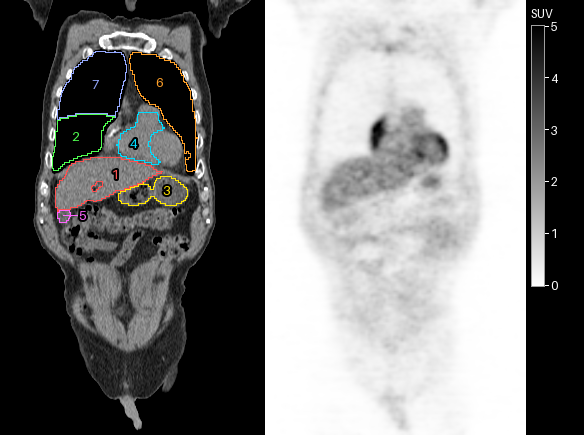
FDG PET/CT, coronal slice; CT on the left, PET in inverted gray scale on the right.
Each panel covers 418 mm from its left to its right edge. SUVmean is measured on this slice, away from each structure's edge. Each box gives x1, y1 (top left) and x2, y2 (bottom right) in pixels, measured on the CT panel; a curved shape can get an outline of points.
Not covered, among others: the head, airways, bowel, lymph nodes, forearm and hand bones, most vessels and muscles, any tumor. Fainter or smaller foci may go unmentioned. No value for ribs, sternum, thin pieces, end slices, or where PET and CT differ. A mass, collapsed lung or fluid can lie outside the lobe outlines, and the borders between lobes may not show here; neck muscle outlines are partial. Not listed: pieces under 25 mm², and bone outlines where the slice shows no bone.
The plane lies in the front part of the trunk.
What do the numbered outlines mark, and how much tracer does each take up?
1: liver, SUVmean 2.1
2: right middle lobe, SUVmean 0.3
3: stomach, SUVmean 1.1
4: right ventricle, SUVmean 2.0
5: gallbladder, SUVmean 1.2
6: left upper lobe, SUVmean 0.3
7: right upper lobe, SUVmean 0.3
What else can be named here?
Left lower lobe: x1=185 y1=152 x2=189 y2=158
Right lower lobe: x1=88 y1=152 x2=95 y2=155
Myocardium: x1=149 y1=129 x2=183 y2=164; SUVmean 3.0
Right atrium: x1=102 y1=116 x2=119 y2=151; SUVmean 4.1
Left ventricle: x1=160 y1=137 x2=178 y2=160; SUVmean 2.6
Aorta: x1=120 y1=94 x2=129 y2=113
Pulmonary artery: x1=138 y1=103 x2=157 y2=111
Sternum: x1=110 y1=30 x2=145 y2=50
Right ribs: x1=99 y1=37 x2=101 y2=44 and x1=82 y1=49 x2=90 y2=57 and x1=66 y1=69 x2=70 y2=78 and x1=57 y1=88 x2=60 y2=96 and x1=52 y1=107 x2=56 y2=117 and x1=49 y1=127 x2=54 y2=140 and x1=45 y1=152 x2=51 y2=166 and x1=41 y1=182 x2=46 y2=192
Left ribs: x1=153 y1=41 x2=155 y2=48 and x1=163 y1=49 x2=171 y2=59 and x1=182 y1=71 x2=187 y2=80 and x1=191 y1=90 x2=195 y2=98 and x1=196 y1=111 x2=199 y2=123 and x1=196 y1=135 x2=202 y2=147 and x1=196 y1=159 x2=203 y2=175 and x1=204 y1=187 x2=207 y2=192